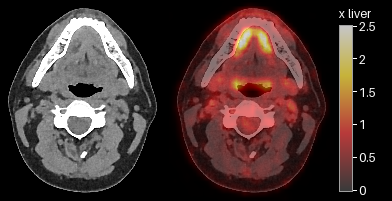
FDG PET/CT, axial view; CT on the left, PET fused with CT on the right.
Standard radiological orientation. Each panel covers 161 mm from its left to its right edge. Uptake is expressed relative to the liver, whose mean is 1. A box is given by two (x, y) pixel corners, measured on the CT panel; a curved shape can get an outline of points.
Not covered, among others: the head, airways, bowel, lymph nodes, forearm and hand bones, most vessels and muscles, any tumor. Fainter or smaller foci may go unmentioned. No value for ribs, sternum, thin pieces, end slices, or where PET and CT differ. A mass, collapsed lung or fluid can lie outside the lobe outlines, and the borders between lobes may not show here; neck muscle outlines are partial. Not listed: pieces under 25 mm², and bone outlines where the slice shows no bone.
Level of the upper cervical spine.
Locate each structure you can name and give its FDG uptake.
The cervical vertebra is at (50, 100)-(109, 140), mean uptake 0.8 times the liver's.
A focus of increased uptake lies at the level of the upper neck, over 4 cm in front of the spine, near the midline, at (67, 28)-(101, 54); peak above 2.5 times the liver's mean, the top of the scale. There is a focus of increased uptake at the level of the upper neck, right of the midline, in front of the spine (peak uptake 1.9 times the liver's mean), at (64, 80)-(72, 88). There is a focus of increased uptake at the level of the upper neck, left of the midline, in front of the spine (peak uptake 1.5 times the liver's mean), at (91, 82)-(100, 87).